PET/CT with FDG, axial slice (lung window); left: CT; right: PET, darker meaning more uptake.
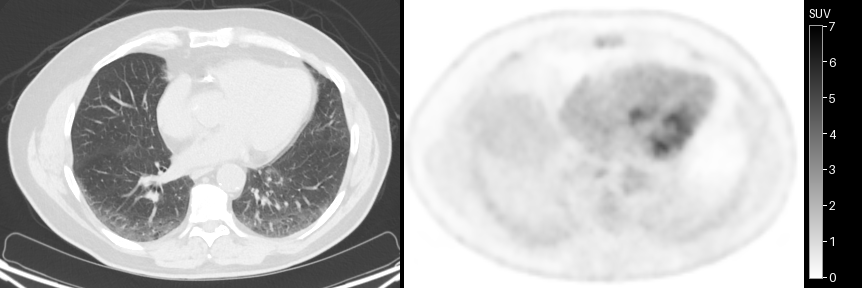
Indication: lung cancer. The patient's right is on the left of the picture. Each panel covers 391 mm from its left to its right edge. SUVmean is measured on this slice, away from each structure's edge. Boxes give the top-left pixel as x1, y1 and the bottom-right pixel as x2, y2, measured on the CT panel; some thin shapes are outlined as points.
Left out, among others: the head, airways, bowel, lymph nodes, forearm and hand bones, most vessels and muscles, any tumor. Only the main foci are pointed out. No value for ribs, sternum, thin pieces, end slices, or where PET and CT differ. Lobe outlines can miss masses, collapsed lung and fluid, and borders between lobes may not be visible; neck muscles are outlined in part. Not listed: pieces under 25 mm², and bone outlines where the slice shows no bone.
The slice passes through the chest.
Left lower lobe x1=232 y1=142 x2=350 y2=236: SUVmean about 0.6. Right lower lobe, x1=73 y1=147 x2=193 y2=241, SUVmean about 0.8. Right middle lobe, x1=70 y1=53 x2=168 y2=164, SUVmean about 0.8. Left upper lobe, outline 304,62 331,80 339,90 350,144 317,141 296,152 278,156 311,118 317,103 317,84, SUVmean about 0.3. Myocardium, outline 281,69 296,69 307,75 311,84 310,100 296,127 282,144 267,152 255,152 252,147 272,139 286,124 302,99 303,82 294,75 276,78 240,107 229,105 227,99 258,78, SUVmean about 2.4. Left atrium x1=182 y1=125 x2=248 y2=165: SUVmean about 1.4. Right atrium, x1=156 y1=77 x2=196 y2=139, SUVmean about 1.7. Left ventricle x1=219 y1=76 x2=303 y2=146: SUVmean about 2.6. The right ventricle is at x1=203 y1=59 x2=277 y2=98, SUVmean about 1.6. Aorta, x1=217 y1=164 x2=245 y2=192 and x1=197 y1=96 x2=209 y2=110, SUVmean about 1.6. Left deep back muscles x1=214 y1=238 x2=265 y2=261: SUVmean about 0.5. Right deep back muscles, x1=159 y1=239 x2=204 y2=262, SUVmean about 0.5. Sternum at x1=189 y1=32 x2=222 y2=46. The vertebra is at x1=191 y1=186 x2=226 y2=222 and x1=189 y1=230 x2=228 y2=244, SUVmean about 1.3. Right ribs at x1=92 y1=48 x2=123 y2=71 and x1=65 y1=107 x2=73 y2=138 and x1=66 y1=169 x2=79 y2=201 and x1=186 y1=219 x2=192 y2=231 and x1=106 y1=232 x2=142 y2=249. The left ribs are at x1=288 y1=47 x2=299 y2=56 and x1=329 y1=70 x2=344 y2=93 and x1=350 y1=127 x2=358 y2=155 and x1=299 y1=194 x2=342 y2=238 and x1=226 y1=214 x2=246 y2=236.